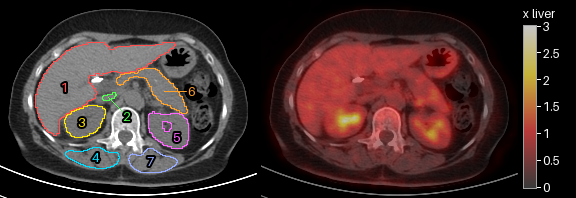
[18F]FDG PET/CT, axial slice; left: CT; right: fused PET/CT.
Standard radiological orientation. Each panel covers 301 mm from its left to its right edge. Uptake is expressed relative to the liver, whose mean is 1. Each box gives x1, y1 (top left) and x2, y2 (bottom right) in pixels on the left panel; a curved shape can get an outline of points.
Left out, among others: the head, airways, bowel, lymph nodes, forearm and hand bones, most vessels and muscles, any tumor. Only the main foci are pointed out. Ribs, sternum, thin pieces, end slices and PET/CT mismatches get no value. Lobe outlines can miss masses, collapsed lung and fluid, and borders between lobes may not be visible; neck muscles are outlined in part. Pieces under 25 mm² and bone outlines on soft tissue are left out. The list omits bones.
The slice passes through the abdomen.
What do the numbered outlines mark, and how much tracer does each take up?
1: liver, here 1.0 times the whole liver's mean
2: inferior vena cava
3: right kidney, mean uptake 1.6 times the liver's
4: right deep back muscles, mean uptake 0.4 times the liver's
5: left kidney, mean uptake 1.2 times the liver's
6: pancreas, mean uptake 0.9 times the liver's
7: left deep back muscles, mean uptake 0.3 times the liver's
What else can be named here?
Left adrenal gland: x1=149 y1=101 x2=156 y2=105
Stomach: x1=162 y1=45 x2=196 y2=77; mean uptake 0.8 times the liver's
Aorta: x1=124 y1=90 x2=143 y2=107; mean uptake 0.7 times the liver's
On PET there is increased uptake at x1=78 y1=115 x2=97 y2=125, in or next to the right kidney (peak uptake 2.9 times the liver's mean).